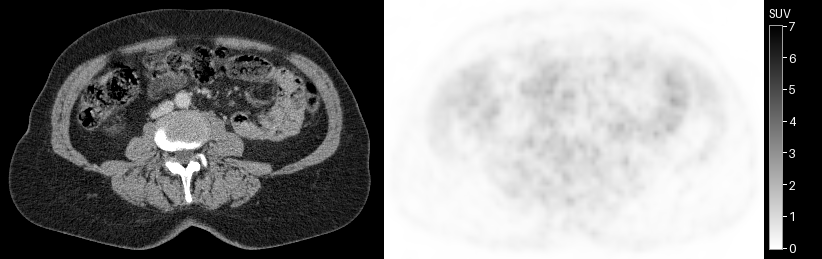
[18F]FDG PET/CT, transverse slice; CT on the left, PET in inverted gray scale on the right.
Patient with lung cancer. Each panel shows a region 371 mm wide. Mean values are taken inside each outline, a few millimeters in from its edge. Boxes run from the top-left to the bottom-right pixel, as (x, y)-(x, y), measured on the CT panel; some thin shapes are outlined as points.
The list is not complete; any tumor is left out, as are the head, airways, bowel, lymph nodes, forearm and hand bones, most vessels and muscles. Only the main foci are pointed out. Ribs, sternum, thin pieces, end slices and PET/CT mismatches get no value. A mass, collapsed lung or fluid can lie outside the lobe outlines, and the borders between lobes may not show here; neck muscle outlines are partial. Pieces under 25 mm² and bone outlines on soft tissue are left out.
Abdominal level.
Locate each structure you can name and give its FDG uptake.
Structures:
Aorta: (175, 91)-(191, 107)
IVC: (152, 100)-(172, 116)
Left paraspinal muscles: (195, 166)-(254, 207); mean SUV 0.7
Right paraspinal muscles: (116, 174)-(181, 207); mean SUV 0.8
Left psoas muscle: (212, 117)-(241, 154); mean SUV 0.7
Right psoas muscle: (127, 125)-(154, 162); mean SUV 1.0
Vertebrae (parts of two levels): (155, 135)-(192, 150) and (199, 155)-(205, 164) and outline (190, 162) (198, 163) (200, 168) (193, 171) (189, 178) (191, 195) (189, 202) (185, 199) (181, 175) (173, 173) (169, 163) (177, 163) (186, 169)